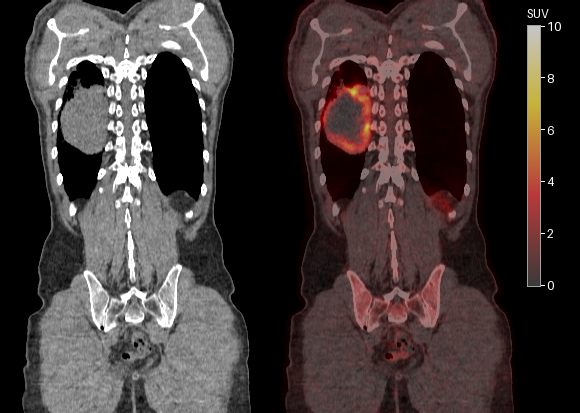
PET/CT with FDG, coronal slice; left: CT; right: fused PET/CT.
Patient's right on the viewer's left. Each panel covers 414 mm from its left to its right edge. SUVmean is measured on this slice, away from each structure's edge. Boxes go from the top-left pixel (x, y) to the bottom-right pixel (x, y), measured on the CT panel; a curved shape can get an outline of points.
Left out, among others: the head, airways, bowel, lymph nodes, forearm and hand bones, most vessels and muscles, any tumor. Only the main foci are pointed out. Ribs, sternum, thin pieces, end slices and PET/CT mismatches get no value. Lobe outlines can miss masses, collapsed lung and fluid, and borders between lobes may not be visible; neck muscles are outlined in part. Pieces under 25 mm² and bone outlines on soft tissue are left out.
The plane lies in the back part of the trunk.
On this slice:
- Left lower lobe: (144, 53) to (202, 198); SUVmean 0.4
- Right lower lobe: (56, 134) to (100, 199) and (65, 60) to (102, 96); SUVmean 0.6
- Left deep back muscles: (131, 185) to (176, 291) and (129, 30) to (148, 57); SUVmean 0.7
- Right deep back muscles: (84, 193) to (127, 292) and (101, 32) to (123, 61); SUVmean 0.7
- Left gluteus maximus: (145, 286) to (233, 412); SUVmean 0.6
- Right gluteus maximus: (41, 290) to (121, 412); SUVmean 0.5
- Left gluteus medius: (178, 269) to (196, 307); SUVmean 0.5
- Right gluteus medius: (71, 274) to (88, 305); SUVmean 0.5
- Left ilium: (158, 264) to (180, 326); SUVmean 1.9
- Right ilium: (84, 271) to (108, 326); SUVmean 1.9
- Sacrum: (104, 286) to (164, 331); SUVmean 1.5
- Left scapula: outline (197, 4) (202, 5) (202, 10) (194, 19) (191, 31) (198, 40) (205, 56) (207, 63) (207, 78) (205, 80) (203, 80) (200, 73) (205, 66) (202, 53) (187, 28) (182, 25) (174, 29) (161, 27) (186, 23) (192, 17); SUVmean 0.8
- Right scapula: outline (49, 19) (53, 19) (58, 31) (62, 33) (75, 33) (79, 30) (85, 30) (81, 34) (65, 36) (61, 39) (59, 52) (51, 70) (53, 74) (52, 83) (49, 83) (49, 67) (57, 53) (59, 40) (57, 35) (48, 27); SUVmean 0.9
- Vertebrae (parts of 14 levels): (126, 35) to (128, 43) and (123, 49) to (128, 57) and (104, 56) to (144, 73) and (110, 72) to (125, 82) and (127, 72) to (138, 82) and (115, 86) to (120, 99) and (131, 86) to (136, 99) and (131, 105) to (137, 115) and (115, 107) to (121, 117) and (113, 121) to (122, 134) and (133, 121) to (139, 134) and (131, 137) to (141, 157) and (114, 139) to (124, 159) and (109, 158) to (144, 185) and (137, 178) to (140, 191) and (112, 179) to (116, 191) and (122, 186) to (132, 201) and (115, 200) to (118, 206) and (137, 200) to (139, 205) and (125, 209) to (130, 226) and (128, 232) to (132, 249) and (128, 251) to (133, 266) and (129, 267) to (134, 282); SUVmean 1.4
- Right ribs: (85, 56) to (102, 62) and (67, 58) to (83, 68) and (102, 69) to (108, 76) and (59, 77) to (66, 87) and (108, 84) to (113, 96) and (56, 98) to (60, 110) and (109, 102) to (114, 113) and (52, 121) to (56, 131) and (108, 121) to (113, 129) and (105, 142) to (112, 150) and (51, 148) to (56, 157) and (98, 169) to (104, 178) and (57, 174) to (61, 184) and (70, 204) to (75, 215)
- Left ribs: (164, 40) to (179, 48) and (146, 54) to (155, 62) and (183, 58) to (191, 69) and (140, 69) to (146, 78) and (192, 79) to (199, 90) and (137, 86) to (143, 97) and (199, 100) to (204, 110) and (137, 102) to (143, 111) and (140, 120) to (146, 129) and (202, 123) to (205, 133) and (144, 142) to (150, 150) and (203, 151) to (207, 161) and (148, 169) to (154, 180) and (202, 185) to (205, 194) and (186, 213) to (191, 217)
An area of increased uptake lies in the chest, right of the midline, next to the right lower lobe, covering (65, 83) to (108, 152); peak SUV 7.4 in this picture. There is a focus of increased uptake in the chest, right of the midline, next to a right rib (peak SUV 3.9 in this picture), at (57, 98) to (70, 124).